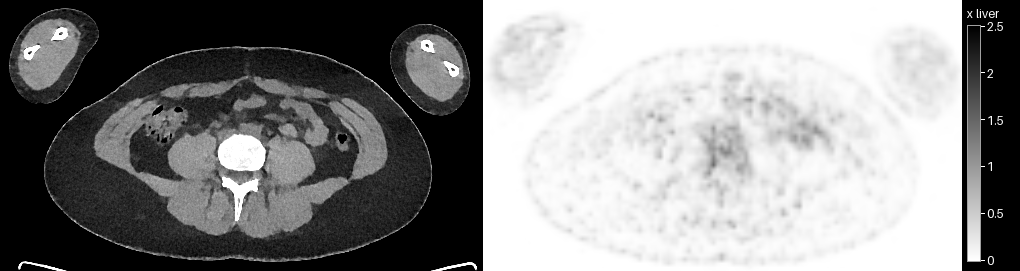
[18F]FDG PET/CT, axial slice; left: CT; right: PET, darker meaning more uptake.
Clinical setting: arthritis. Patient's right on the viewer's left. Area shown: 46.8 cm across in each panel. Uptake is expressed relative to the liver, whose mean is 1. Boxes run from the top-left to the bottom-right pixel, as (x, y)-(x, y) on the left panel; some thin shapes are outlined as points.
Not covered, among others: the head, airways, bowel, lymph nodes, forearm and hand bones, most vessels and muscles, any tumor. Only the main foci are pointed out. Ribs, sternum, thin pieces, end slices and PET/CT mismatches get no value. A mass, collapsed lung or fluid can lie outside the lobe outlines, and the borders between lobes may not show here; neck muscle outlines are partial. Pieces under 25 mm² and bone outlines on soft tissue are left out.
The slice passes through the abdomen.
Anatomy and uptake:
Left common iliac artery: (253, 125)-(261, 133)
Right common iliac artery: (241, 123)-(250, 129)
Left paraspinal muscles: (244, 190)-(309, 235); about 0.2 x liver
Right paraspinal muscles: (170, 185)-(232, 232); about 0.2 x liver
Left psoas muscle: (268, 139)-(310, 181); about 0.1 x liver
Right psoas muscle: (170, 134)-(216, 175); about 0.2 x liver
Vertebra: (217, 135)-(265, 171) and outline (223, 179) (228, 179) (238, 188) (248, 182) (256, 182) (256, 190) (245, 193) (236, 221) (234, 196) (227, 187) (222, 186); about 0.7 x liver